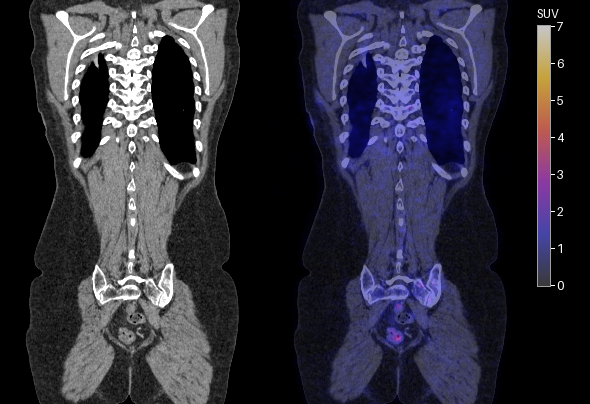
[18F]FDG PET/CT, coronal slice; CT on the left, PET fused with CT on the right.
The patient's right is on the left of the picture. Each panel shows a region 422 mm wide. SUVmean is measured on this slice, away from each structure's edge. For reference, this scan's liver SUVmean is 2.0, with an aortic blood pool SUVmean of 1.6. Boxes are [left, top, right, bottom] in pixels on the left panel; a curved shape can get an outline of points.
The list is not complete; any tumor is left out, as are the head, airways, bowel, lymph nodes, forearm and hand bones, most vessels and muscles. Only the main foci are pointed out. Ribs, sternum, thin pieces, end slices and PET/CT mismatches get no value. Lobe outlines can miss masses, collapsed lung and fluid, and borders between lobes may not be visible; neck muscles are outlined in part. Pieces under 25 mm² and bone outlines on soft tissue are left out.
The plane lies in the back part of the trunk.
[{"structure": "lower lobe of the left lung", "location": "[152, 59, 196, 163]", "uptake": "mean SUV 0.8, below the liver"}, {"structure": "lower lobe of the right lung", "location": "[79, 68, 108, 157]", "uptake": "mean SUV 0.7, well below the liver"}, {"structure": "upper lobe of the left lung", "location": "[155, 35, 192, 76]", "uptake": "mean SUV 0.6, well below the liver"}, {"structure": "upper lobe of the right lung", "location": "[86, 53, 107, 70]"}, {"structure": "left paraspinal muscles", "location": "[134, 140, 172, 274] and [137, 12, 153, 45] and [136, 130, 149, 137]", "uptake": "mean SUV 0.6"}, {"structure": "right paraspinal muscles", "location": "[89, 128, 128, 281] and [114, 16, 132, 55] and [115, 115, 121, 118]", "uptake": "mean SUV 0.6"}, {"structure": "left gluteus maximus", "location": "[150, 284, 209, 403]", "uptake": "mean SUV 0.5"}, {"structure": "right gluteus maximus", "location": "[64, 277, 111, 399]", "uptake": "mean SUV 0.5"}, {"structure": "left gluteus medius", "location": "[174, 276, 180, 287]"}, {"structure": "left iliac bone", "location": "[158, 263, 172, 306]", "uptake": "mean SUV 1.4"}, {"structure": "right iliac bone", "location": "[92, 265, 105, 299]", "uptake": "mean SUV 0.9"}, {"structure": "sacrum", "location": "[101, 284, 139, 303] and outline 129,275 151,278 154,285 161,291 157,304 154,304 148,297 144,281 136,281 133,277 127,277 122,283 117,281", "uptake": "mean SUV 1.3"}, {"structure": "left scapula", "location": "outline 208,4 212,6 212,10 196,28 196,36 201,43 206,62 207,93 205,91 205,64 199,43 189,31 175,26 194,27 199,21 203,6"}, {"structure": "right scapula", "location": "outline 58,11 66,12 70,29 75,34 80,36 92,30 89,35 75,43 70,54 67,67 66,98 64,96 65,72 68,52 73,44 73,36 57,17"}, {"structure": "vertebrae (parts of 16 levels)", "location": "[132, 12, 135, 17] and [133, 25, 135, 31] and [148, 32, 152, 38] and [131, 36, 137, 45] and [115, 42, 121, 49] and [142, 46, 151, 52] and [127, 48, 140, 58] and [114, 57, 147, 73] and [114, 72, 147, 86] and [114, 87, 145, 103] and [112, 104, 147, 118] and [112, 119, 121, 126] and [126, 119, 149, 135] and [115, 136, 119, 141] and [142, 136, 147, 140] and [128, 141, 135, 152] and [130, 162, 133, 170] and [127, 179, 135, 189] and [129, 198, 135, 208] and [131, 218, 133, 223] and [129, 250, 133, 258] and [128, 262, 132, 272]", "uptake": "mean SUV 1.1"}, {"structure": "right ribs", "location": "[89, 32, 104, 41] and outline 108,41 114,41 114,45 109,46 108,48 97,48 80,58 82,52 87,49 93,49 98,46 102,46 105,42 and [106, 53, 114, 61] and [75, 65, 83, 73] and [109, 68, 115, 77] and [71, 80, 78, 88] and [109, 82, 115, 91] and [71, 96, 77, 105] and [108, 99, 114, 108] and [73, 114, 78, 124] and [104, 116, 113, 123] and [71, 132, 78, 142] and [101, 136, 108, 143] and [73, 159, 78, 167]"}, {"structure": "left ribs", "location": "[153, 31, 163, 36] and [180, 39, 189, 47] and [151, 44, 156, 51] and [148, 56, 153, 64] and [190, 57, 196, 66] and [146, 70, 150, 78] and [194, 72, 199, 79] and [146, 82, 150, 91] and [196, 87, 200, 94] and [147, 99, 152, 108] and [196, 102, 200, 111] and [148, 116, 155, 124] and [194, 119, 199, 128] and [152, 134, 157, 140] and [197, 141, 201, 150] and outline 164,162 168,164 178,174 182,175 182,178 177,178 176,176 170,174 166,167 164,166 and [194, 168, 198, 176]"}]